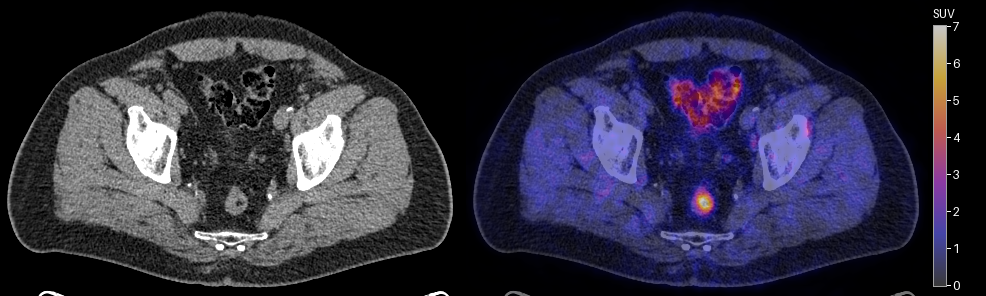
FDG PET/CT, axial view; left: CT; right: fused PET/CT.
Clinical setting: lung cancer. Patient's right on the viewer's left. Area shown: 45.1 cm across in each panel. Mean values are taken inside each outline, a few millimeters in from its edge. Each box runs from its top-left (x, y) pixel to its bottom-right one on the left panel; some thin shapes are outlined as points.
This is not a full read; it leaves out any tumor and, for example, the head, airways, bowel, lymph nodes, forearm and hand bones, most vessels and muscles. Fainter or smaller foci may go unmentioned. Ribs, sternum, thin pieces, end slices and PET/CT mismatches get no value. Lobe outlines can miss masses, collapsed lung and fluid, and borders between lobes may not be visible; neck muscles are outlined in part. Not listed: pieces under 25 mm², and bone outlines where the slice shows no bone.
Pelvis.
[{"structure": "left external iliac artery", "location": "(287, 106) to (293, 113)"}, {"structure": "right external iliac or femoral artery", "location": "(164, 90) to (173, 100)"}, {"structure": "left external iliac vein", "location": "(273, 107) to (290, 128)", "uptake": "mean SUV 1.3"}, {"structure": "right external iliac or femoral vein", "location": "(171, 97) to (187, 114)"}, {"structure": "left gluteus maximus", "location": "(253, 192) to (406, 260)", "uptake": "mean SUV 0.8"}, {"structure": "right gluteus maximus", "location": "(57, 174) to (197, 256)", "uptake": "mean SUV 0.9"}, {"structure": "left gluteus medius", "location": "(327, 112) to (406, 197)", "uptake": "mean SUV 1.2"}, {"structure": "right gluteus medius", "location": "(57, 104) to (112, 186)", "uptake": "mean SUV 1.2"}, {"structure": "left gluteus minimus", "location": "(328, 114) to (364, 183)", "uptake": "mean SUV 1.3"}, {"structure": "right gluteus minimus", "location": "(101, 109) to (141, 176)", "uptake": "mean SUV 1.2"}, {"structure": "left iliopsoas muscle", "location": "(291, 87) to (355, 128)", "uptake": "mean SUV 0.9"}, {"structure": "right iliopsoas muscle", "location": "(119, 84) to (175, 125)", "uptake": "mean SUV 1.0"}, {"structure": "left iliac bone and acetabulum", "location": "(293, 115) to (343, 189)", "uptake": "mean SUV 1.2"}, {"structure": "right iliac bone and acetabulum", "location": "(127, 106) to (177, 183)", "uptake": "mean SUV 1.1"}, {"structure": "sacrum", "location": "(194, 230) to (266, 250)", "uptake": "mean SUV 0.8"}]
There is increased uptake outside the named organs at (231, 194) to (245, 210) and (209, 95) to (214, 103) (highest among them: peak above the display maximum of SUV 7). Uptake is also increased at (247, 84) to (254, 106) and (266, 81) to (272, 93) (highest among them: SUV up to 5.2 here).